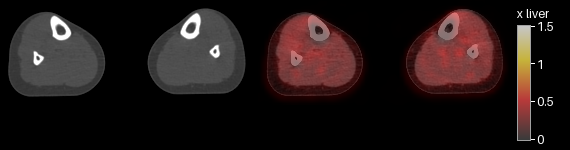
[18F]FDG PET/CT, axial slice (bone window); CT on the left, PET fused with CT on the right.
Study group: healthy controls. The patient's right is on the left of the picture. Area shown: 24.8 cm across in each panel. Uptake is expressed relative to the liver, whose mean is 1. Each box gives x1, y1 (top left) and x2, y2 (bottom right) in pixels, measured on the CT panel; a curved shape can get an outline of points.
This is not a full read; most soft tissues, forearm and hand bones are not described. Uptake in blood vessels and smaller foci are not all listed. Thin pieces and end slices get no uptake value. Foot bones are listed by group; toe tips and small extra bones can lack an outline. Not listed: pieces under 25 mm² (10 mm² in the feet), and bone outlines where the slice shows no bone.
Lower legs.
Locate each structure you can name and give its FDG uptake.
| Structure | Location | Uptake |
|---|---|---|
| left fibula | x1=209 y1=44 x2=220 y2=58 | - |
| right fibula | x1=33 y1=51 x2=43 y2=65 | - |
| left tibia | x1=180 y1=13 x2=201 y2=40 | about 0.1 x liver |
| right tibia | x1=49 y1=15 x2=71 y2=41 | about 0.1 x liver |